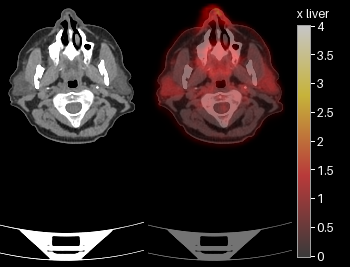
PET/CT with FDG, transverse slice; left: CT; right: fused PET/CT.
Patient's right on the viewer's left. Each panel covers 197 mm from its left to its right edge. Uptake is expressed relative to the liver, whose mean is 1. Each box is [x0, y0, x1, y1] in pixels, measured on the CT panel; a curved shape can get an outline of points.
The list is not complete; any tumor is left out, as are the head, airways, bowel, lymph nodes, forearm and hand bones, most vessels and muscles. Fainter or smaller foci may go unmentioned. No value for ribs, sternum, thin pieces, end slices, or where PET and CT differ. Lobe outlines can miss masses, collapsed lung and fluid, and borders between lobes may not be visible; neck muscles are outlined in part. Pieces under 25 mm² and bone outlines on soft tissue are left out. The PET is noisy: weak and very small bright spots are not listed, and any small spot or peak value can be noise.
Level of the upper cervical spine.
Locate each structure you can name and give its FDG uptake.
Cervical vertebra: [53, 91, 93, 127]; mean uptake 0.8 times the liver's
There is a focus of increased uptake at the level of the upper neck, over 4 cm in front of the spine, near the midline (peak uptake 2.0 times the liver's mean), at [57, 7, 79, 23].